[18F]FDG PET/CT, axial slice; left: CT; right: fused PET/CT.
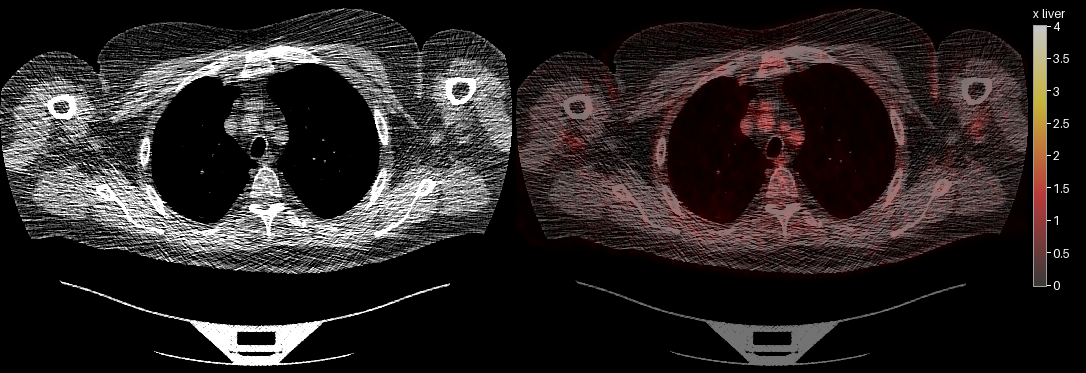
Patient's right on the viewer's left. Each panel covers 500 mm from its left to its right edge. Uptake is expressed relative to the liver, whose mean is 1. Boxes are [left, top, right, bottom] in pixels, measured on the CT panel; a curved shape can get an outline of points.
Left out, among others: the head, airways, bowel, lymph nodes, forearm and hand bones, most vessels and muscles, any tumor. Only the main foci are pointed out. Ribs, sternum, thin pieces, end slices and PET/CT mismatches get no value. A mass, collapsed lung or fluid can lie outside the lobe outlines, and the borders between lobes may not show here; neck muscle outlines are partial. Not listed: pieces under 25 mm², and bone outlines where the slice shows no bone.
Thoracic level.
| Structure | Location | Uptake |
|---|---|---|
| left lower lobe | [301, 198, 347, 216] | - |
| left upper lobe | [269, 66, 375, 206] | mean uptake 0.1 times the liver's |
| right upper lobe | [152, 81, 255, 222] | mean uptake 0.2 times the liver's |
| left deep back muscles | [274, 219, 307, 241] | mean uptake 0.4 times the liver's |
| right deep back muscles | [229, 218, 264, 244] | mean uptake 0.4 times the liver's |
| left humerus | [445, 77, 476, 104] | mean uptake 0.2 times the liver's |
| right humerus | [47, 95, 76, 119] | mean uptake 0.2 times the liver's |
| left scapula | outline 426,178 434,182 432,190 419,197 407,216 396,226 379,236 375,235 376,231 388,227 404,216 418,184 | mean uptake 0.5 times the liver's |
| right scapula | outline 104,184 110,187 137,222 163,231 160,233 133,224 116,202 106,200 96,192 96,187 | - |
| sternum | [239, 50, 274, 77] | - |
| vertebrae (parts of two levels) | [251, 167, 281, 197] and [272, 203, 280, 207] and outline 250,207 265,212 274,210 277,207 283,208 272,217 269,236 266,233 266,225 263,219 252,212 and [287, 216, 299, 224] | mean uptake 0.6 times the liver's |
| right ribs | [178, 70, 201, 89] and [140, 136, 149, 163] and [146, 185, 165, 214] and [197, 226, 220, 235] | - |
| left ribs | [375, 110, 386, 141] and [368, 169, 385, 204] | - |